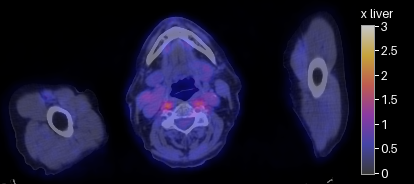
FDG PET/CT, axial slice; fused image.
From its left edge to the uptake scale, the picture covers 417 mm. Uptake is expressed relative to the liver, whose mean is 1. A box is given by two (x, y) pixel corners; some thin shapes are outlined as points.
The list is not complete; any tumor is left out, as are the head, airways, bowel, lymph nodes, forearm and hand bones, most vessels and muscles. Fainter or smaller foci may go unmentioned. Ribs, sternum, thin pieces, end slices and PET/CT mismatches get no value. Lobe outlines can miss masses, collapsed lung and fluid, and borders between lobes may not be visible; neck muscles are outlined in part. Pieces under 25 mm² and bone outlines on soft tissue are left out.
Level of the middle cervical spine.
Left humerus, (308, 57)-(326, 96), mean uptake 0.1 times the liver's. The right humerus is at (47, 106)-(72, 137), mean uptake 0.2 times the liver's. The cervical vertebra is at (162, 104)-(207, 133).
Focal uptake at the level of the middle of the neck, right of the midline, next to the spine, at (165, 103)-(170, 108): peak uptake 1.7 times the liver's mean. A focus of increased uptake lies at the level of the middle of the neck, left of the midline, next to the spine, at (196, 102)-(201, 105); peak uptake 1.5 times the liver's mean.